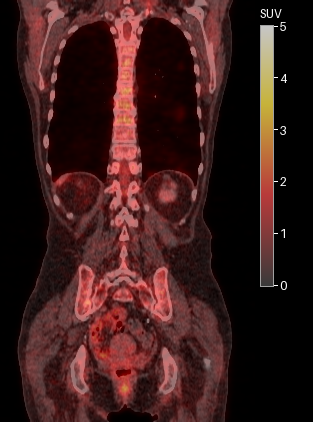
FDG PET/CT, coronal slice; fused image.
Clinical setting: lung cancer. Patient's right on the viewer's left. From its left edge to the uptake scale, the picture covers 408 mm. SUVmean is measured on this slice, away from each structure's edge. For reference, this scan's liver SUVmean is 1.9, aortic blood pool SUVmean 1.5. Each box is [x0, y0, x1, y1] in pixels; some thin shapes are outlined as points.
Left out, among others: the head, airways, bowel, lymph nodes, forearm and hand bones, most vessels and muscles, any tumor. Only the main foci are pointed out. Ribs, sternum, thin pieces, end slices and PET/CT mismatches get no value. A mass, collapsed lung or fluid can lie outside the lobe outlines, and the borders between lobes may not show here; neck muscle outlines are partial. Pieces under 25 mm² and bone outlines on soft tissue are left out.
The plane lies in the back part of the trunk.
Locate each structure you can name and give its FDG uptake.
On this slice:
- Left kidney: [158, 180, 176, 203]
- Right kidney: [78, 180, 80, 187]
- Liver: [56, 173, 67, 183]
- Left lower lobe: [136, 51, 199, 181]; SUVmean 0.3, well below the liver
- Right lower lobe: [48, 62, 116, 179]; SUVmean 0.3, well below the liver
- Left upper lobe: [139, 19, 192, 61]; SUVmean 0.3, well below the liver
- Right upper lobe: [57, 23, 115, 72]; SUVmean 0.3, well below the liver
- Left deep back muscles: [128, 214, 162, 269] and [131, 0, 146, 10]; SUVmean 0.6
- Right deep back muscles: [84, 216, 117, 273] and [104, 0, 119, 12]; SUVmean 0.6
- Left gluteus maximus: [191, 298, 221, 357] and [198, 390, 211, 421]; SUVmean 0.6
- Right gluteus maximus: [25, 294, 58, 419]; SUVmean 0.6
- Left gluteus medius: [168, 274, 190, 335]; SUVmean 0.6
- Right gluteus medius: [59, 274, 77, 325]; SUVmean 0.6
- Left ilium: [153, 266, 171, 320]; SUVmean 1.5
- Left hip bone: [158, 347, 176, 393]; SUVmean 0.9
- Right ilium: [74, 264, 93, 320]; SUVmean 1.5
- Right hip bone: [70, 345, 88, 393]; SUVmean 0.8
- Sacrum: outline 125,276 134,283 139,278 142,279 150,289 154,298 152,312 143,305 139,289 129,284 124,278 116,284 111,284 106,289 106,295 102,303 92,310 91,298 94,295 95,287 99,284 99,279 107,278 112,283 114,279 124,278 and [113, 289, 131, 301]; SUVmean 1.4
- Left femur: [204, 358, 209, 368]
- Left scapula: outline 195,0 204,0 205,2 202,8 202,25 204,35 209,43 210,41 212,47 215,81 212,91 209,89 210,68 201,24 195,16 188,14 186,8 192,6; SUVmean 0.9
- Right scapula: outline 50,0 55,0 57,7 63,11 63,16 51,24 45,39 39,66 42,79 42,89 40,89 38,69 40,53 48,29 48,8 46,4; SUVmean 0.9
- Vertebrae (parts of 18 levels): [123, 0, 128, 3] and [119, 8, 133, 16] and [128, 9, 147, 23] and [105, 11, 124, 25] and [116, 24, 137, 42] and [117, 43, 135, 55] and [118, 56, 133, 70] and [117, 69, 132, 83] and [114, 84, 131, 97] and [113, 98, 134, 112] and [113, 113, 135, 127] and [111, 129, 135, 142] and [111, 144, 136, 158] and [111, 161, 118, 172] and [128, 161, 136, 173] and outline 113,180 115,180 118,184 119,203 117,203 117,195 114,190 112,192 105,190 113,183 and [128, 180, 138, 194] and [109, 197, 115, 209] and [131, 197, 140, 209] and [142, 204, 148, 211] and [114, 206, 134, 226] and [111, 219, 112, 224] and [134, 219, 137, 226] and [119, 225, 128, 239] and [119, 246, 126, 260] and [108, 263, 136, 278]; SUVmean 1.8
- Right ribs: [97, 15, 101, 18] and [67, 26, 76, 33] and [110, 26, 115, 33] and [59, 39, 64, 50] and [114, 39, 117, 46] and [53, 56, 58, 65] and [51, 73, 55, 83] and [50, 92, 53, 100] and [48, 111, 52, 121] and [43, 135, 47, 147] and [46, 163, 50, 173] and [107, 165, 112, 173] and [53, 195, 58, 205] and [67, 214, 71, 218]
- Left ribs: [150, 11, 154, 14] and [172, 19, 179, 23] and [137, 26, 141, 33] and [184, 32, 190, 40] and [136, 39, 138, 46] and [191, 47, 195, 55] and [194, 66, 198, 74] and [196, 84, 199, 97] and [196, 107, 200, 119] and [200, 133, 203, 145] and [198, 163, 202, 173] and [137, 163, 140, 172] and [192, 189, 195, 198] and [180, 219, 184, 224]